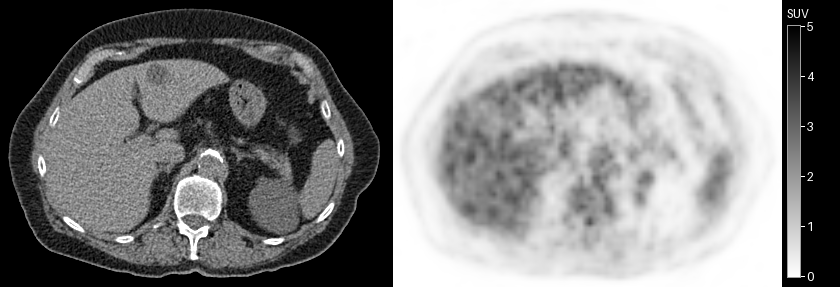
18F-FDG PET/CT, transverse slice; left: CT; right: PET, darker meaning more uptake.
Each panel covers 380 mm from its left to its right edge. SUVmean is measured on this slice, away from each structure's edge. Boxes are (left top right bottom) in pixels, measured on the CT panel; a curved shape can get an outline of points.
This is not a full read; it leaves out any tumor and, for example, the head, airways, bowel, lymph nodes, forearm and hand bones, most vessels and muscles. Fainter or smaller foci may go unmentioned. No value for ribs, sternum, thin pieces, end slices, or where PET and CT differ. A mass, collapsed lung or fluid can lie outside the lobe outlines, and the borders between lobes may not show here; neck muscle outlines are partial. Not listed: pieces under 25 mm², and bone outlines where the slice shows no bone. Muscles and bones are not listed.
The slice passes through the abdomen.
Left adrenal: (232 147 252 161). Right adrenal at (155 164 174 176). The left kidney is at (250 179 289 226). Liver (47 59 228 232): mean SUV 2.4. Pancreas (269 150 291 181): mean SUV 1.1. The spleen is at (299 139 337 218), mean SUV 1.9. Stomach with its contents (229 81 266 126): mean SUV 1.7. Aorta, (196 150 224 175), mean SUV 2.2. The IVC is at (153 142 184 163), mean SUV 2.1. The portal or splenic vein is at (125 134 152 147) and (255 148 269 161).